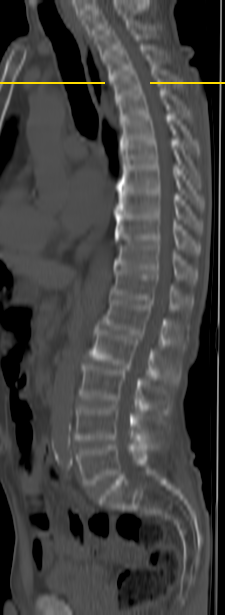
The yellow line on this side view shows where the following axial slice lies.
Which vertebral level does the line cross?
The line crosses the T4 vertebral body.
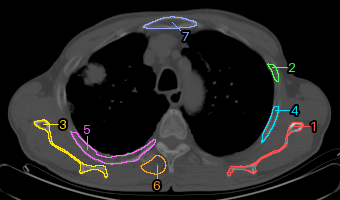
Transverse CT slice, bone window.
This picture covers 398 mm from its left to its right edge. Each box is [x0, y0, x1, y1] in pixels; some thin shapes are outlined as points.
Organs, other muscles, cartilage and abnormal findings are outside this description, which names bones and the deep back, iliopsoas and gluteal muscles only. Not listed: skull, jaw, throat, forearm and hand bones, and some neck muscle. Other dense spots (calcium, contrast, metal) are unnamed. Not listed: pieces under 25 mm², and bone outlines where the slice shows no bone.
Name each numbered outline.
1: left scapula
2: left 3rd rib
3: right scapula
4: left 4th rib
5: right 5th rib
6: right deep back muscles
7: sternum
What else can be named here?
T4 vertebra: [159, 110, 186, 139] and outline 156,145 166,147 169,150 186,145 189,149 174,159 171,172 167,159 157,150
Part of T5: [141, 152, 152, 161] and [157, 142, 164, 146]
Left 2nd rib: [222, 27, 247, 43]
Left 5th rib: [190, 141, 220, 164]
Right 2nd rib: [95, 31, 120, 49]
Right 3rd rib: [65, 58, 78, 71]
Right 4th rib: [58, 89, 66, 108]
Left deep back muscles: [176, 156, 199, 174]